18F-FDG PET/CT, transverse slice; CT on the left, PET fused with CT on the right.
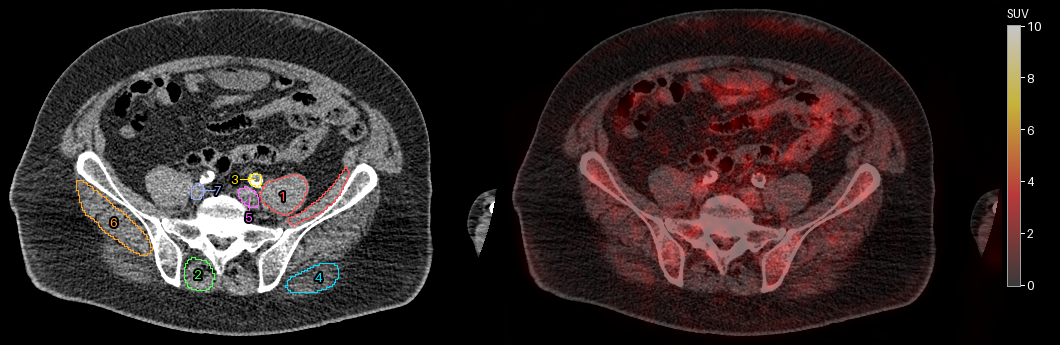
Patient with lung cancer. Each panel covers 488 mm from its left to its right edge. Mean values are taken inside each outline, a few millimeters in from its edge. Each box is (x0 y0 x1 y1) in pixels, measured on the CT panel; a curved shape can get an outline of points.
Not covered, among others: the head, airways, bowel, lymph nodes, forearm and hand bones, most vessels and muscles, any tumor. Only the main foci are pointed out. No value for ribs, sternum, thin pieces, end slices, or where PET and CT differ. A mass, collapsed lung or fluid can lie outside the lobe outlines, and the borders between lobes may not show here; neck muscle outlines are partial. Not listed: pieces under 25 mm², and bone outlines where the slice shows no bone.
The slice passes through the pelvis.
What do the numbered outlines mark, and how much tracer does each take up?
1: left psoas and iliacus, SUVmean 1.0
2: right deep back muscles, SUVmean 0.8
3: left iliac artery
4: left gluteus maximus, SUVmean 1.0
5: left iliac vein, SUVmean 2.6
6: right gluteus medius, SUVmean 1.0
7: right iliac vein
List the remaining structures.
Right iliac artery: (199 171 214 182)
Left deep back muscles: (225 260 254 293); SUVmean 0.7
Right gluteus maximus: (98 240 153 284); SUVmean 1.1
Left gluteus medius: (295 194 375 264); SUVmean 1.2
Right iliopsoas: (111 168 190 215); SUVmean 1.1
Left ilium: outline 361,162 374,170 374,187 349,208 308,229 297,242 275,286 259,292 261,255 281,238 285,230 314,219 334,203; SUVmean 2.0
Right ilium: outline 87,150 99,157 126,199 149,216 157,217 163,231 177,245 182,255 178,286 162,276 144,223 79,173 78,158; SUVmean 2.0
Sacrum: (162 213 281 274); SUVmean 1.5
Vertebra: (204 196 241 209)